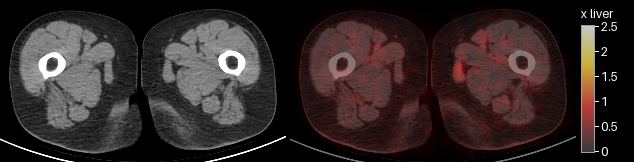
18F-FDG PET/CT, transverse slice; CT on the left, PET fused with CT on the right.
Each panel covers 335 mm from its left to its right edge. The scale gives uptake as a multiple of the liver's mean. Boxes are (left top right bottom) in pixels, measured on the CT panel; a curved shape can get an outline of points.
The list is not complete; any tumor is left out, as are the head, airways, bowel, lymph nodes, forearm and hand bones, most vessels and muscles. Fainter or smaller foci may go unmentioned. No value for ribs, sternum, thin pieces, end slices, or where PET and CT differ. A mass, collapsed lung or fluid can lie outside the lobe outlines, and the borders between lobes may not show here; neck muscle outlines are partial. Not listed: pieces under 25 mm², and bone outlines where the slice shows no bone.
Level of the upper thighs, below the pelvic bones.
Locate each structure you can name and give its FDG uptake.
The left gluteus maximus is at (223 92 239 118), mean uptake 0.3 times the liver's. Right gluteus maximus (49 93 65 124): mean uptake 0.3 times the liver's. Left femur (218 50 245 75): mean uptake 0.2 times the liver's. Right femur, (39 52 65 77), mean uptake 0.2 times the liver's.